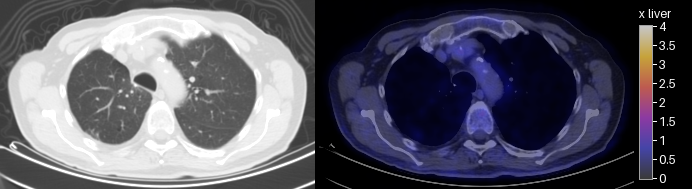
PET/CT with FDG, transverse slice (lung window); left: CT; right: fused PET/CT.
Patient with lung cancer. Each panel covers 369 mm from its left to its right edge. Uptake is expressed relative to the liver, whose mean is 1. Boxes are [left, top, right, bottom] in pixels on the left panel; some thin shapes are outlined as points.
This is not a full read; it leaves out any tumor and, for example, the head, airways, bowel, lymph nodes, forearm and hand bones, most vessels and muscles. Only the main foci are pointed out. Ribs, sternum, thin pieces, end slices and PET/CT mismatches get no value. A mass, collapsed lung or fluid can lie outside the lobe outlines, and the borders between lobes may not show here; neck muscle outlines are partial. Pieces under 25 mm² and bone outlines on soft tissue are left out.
Thoracic level.
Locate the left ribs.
At [225, 36, 238, 52] and [255, 69, 260, 82] and [254, 97, 261, 112] and [238, 125, 249, 139] and [184, 143, 223, 156].
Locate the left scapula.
Outline 269,109 277,109 279,112 269,119 266,130 260,139 246,149 236,152 223,163 219,163 218,160 226,157 236,148 242,145 248,146 259,138 264,131.
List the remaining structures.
Right ribs: [104, 45, 113, 50] and [72, 48, 86, 64] and [60, 86, 64, 97] and [65, 111, 72, 125] and [84, 138, 96, 149]
Left upper lobe: [160, 32, 255, 130]; mean uptake 0.2 times the liver's
Left lower lobe: [174, 112, 238, 149]; mean uptake 0.2 times the liver's
Aorta: [157, 66, 182, 98]
Right upper lobe: [67, 49, 151, 144]; mean uptake 0.2 times the liver's
Vertebra: [147, 103, 173, 134] and [145, 140, 176, 153]; mean uptake 0.7 times the liver's
Right scapula: outline 43,110 53,110 55,121 61,134 72,144 90,152 102,163 97,163 89,154 76,149 63,139 58,133 54,122 49,117 43,115
Right deep back muscles: [131, 149, 157, 164]; mean uptake 0.4 times the liver's
Sternum: [129, 16, 186, 39]
Left deep back muscles: [165, 148, 187, 163]; mean uptake 0.5 times the liver's